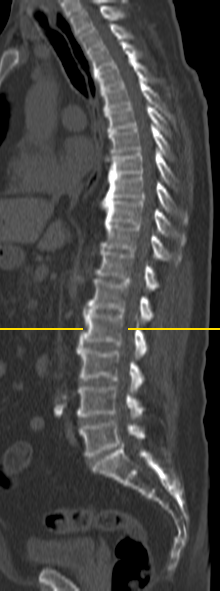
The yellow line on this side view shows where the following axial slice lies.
The line crosses the L2 vertebral body.
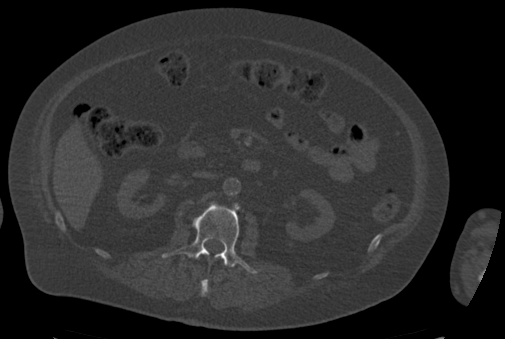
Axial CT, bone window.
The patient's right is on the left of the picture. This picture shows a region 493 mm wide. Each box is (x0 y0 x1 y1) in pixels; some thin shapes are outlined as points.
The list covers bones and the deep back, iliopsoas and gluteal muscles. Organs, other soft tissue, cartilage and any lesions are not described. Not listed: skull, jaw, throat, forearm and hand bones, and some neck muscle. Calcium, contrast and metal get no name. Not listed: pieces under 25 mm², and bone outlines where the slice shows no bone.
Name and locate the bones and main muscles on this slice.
[{"structure": "part of L1", "location": "(202 279 206 291)"}, {"structure": "L2 vertebra", "location": "outline 210,206 238,209 235,210 238,234 233,251 256,272 247,271 238,263 225,265 220,255 214,257 223,252 225,246 213,237 203,242 209,255 190,257 184,252 162,255 190,246 196,240 194,219"}, {"structure": "left 11th rib", "location": "(368 233 381 251)"}, {"structure": "left 12th rib", "location": "(314 272 329 278)"}, {"structure": "right 11th rib", "location": "(56 212 64 229)"}, {"structure": "right 12th rib", "location": "(94 249 109 257)"}, {"structure": "left deep back muscles", "location": "(213 269 284 308)"}, {"structure": "right deep back muscles", "location": "(124 258 203 298)"}, {"structure": "left psoas", "location": "(242 215 256 254)"}, {"structure": "right psoas", "location": "(173 209 187 243)"}]